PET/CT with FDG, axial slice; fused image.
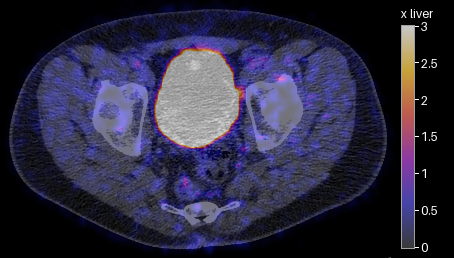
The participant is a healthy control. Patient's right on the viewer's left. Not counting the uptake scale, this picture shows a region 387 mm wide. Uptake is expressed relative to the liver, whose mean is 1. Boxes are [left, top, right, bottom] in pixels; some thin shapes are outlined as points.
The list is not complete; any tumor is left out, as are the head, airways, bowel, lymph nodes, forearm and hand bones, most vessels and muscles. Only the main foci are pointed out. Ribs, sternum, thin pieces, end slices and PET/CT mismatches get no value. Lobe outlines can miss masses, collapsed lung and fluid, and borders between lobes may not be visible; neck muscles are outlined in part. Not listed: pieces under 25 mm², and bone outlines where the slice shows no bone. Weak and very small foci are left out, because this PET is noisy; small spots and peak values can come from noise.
Pelvis.
| Structure | Location | Uptake |
|---|---|---|
| left external iliac or femoral artery | [252, 55, 263, 66] | - |
| right external iliac or femoral artery | [129, 58, 140, 66] | - |
| left external iliac or femoral vein | [240, 64, 254, 83] | - |
| right external iliac or femoral vein | [140, 66, 154, 85] | - |
| left gluteus maximus | outline 346,137 342,153 319,182 266,216 251,222 226,223 255,196 273,172 312,157 | mean uptake 0.2 times the liver's |
| right gluteus maximus | outline 47,140 62,147 72,157 132,181 166,215 168,228 158,230 144,225 78,185 59,168 | mean uptake 0.2 times the liver's |
| left gluteus medius | [290, 67, 349, 156] | mean uptake 0.3 times the liver's |
| right gluteus medius | [38, 78, 91, 157] | mean uptake 0.3 times the liver's |
| left gluteus minimus | [290, 69, 322, 142] | mean uptake 0.4 times the liver's |
| right gluteus minimus | outline 78,97 92,125 108,144 106,148 93,143 73,119 72,107 | mean uptake 0.3 times the liver's |
| left iliopsoas | [255, 46, 299, 79] | mean uptake 0.4 times the liver's |
| right iliopsoas | [92, 52, 140, 82] | mean uptake 0.3 times the liver's |
| left ilium and acetabulum | [246, 74, 302, 151] | mean uptake 0.3 times the liver's |
| right ilium and acetabulum | [93, 80, 146, 154] | mean uptake 0.3 times the liver's |
| sacrum | [161, 201, 239, 223] | mean uptake 0.2 times the liver's |
There is increased uptake at [155, 49, 240, 147] (peak above 3 times the liver's mean, the top of the scale).